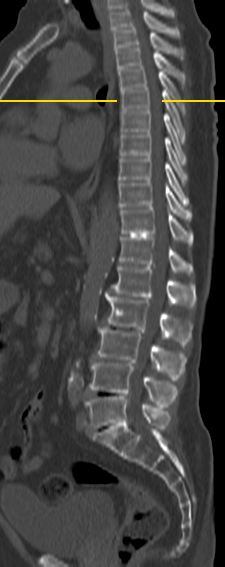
The yellow line on this side view shows where the following axial slice lies.
The line crosses the T6 vertebral body.
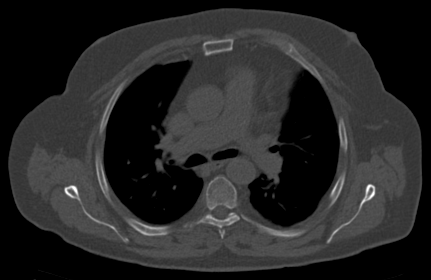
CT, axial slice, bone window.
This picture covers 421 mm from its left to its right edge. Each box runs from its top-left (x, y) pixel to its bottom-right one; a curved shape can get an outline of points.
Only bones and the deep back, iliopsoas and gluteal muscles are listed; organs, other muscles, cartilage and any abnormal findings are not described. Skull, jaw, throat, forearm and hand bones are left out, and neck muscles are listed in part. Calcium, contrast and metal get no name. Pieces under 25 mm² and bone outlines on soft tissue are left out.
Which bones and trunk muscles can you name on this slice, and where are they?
The part of T5 is at (219, 229) to (225, 237). T6 vertebra at (206, 176) to (235, 209) and (190, 213) to (238, 228). The left 4th rib is at (286, 44) to (326, 88). The left 5th rib is at (340, 119) to (346, 152). The left 6th rib is at (329, 175) to (343, 208). Left 7th rib at (242, 214) to (302, 235). Right 4th rib: (99, 82) to (123, 134). Right 5th rib: (96, 158) to (111, 201). The right 6th rib is at (127, 219) to (169, 235). The sternum is at (203, 38) to (233, 55). The left scapula is at outline (368, 184) (374, 186) (374, 195) (362, 205) (356, 216) (339, 229) (328, 241) (334, 230) (347, 222) (356, 213). Right scapula at outline (69, 185) (74, 185) (77, 188) (80, 200) (91, 216) (113, 226) (126, 240) (109, 226) (91, 219) (83, 211) (80, 203) (65, 193) (64, 188). The left deep back muscles are at (227, 226) to (265, 248). Right deep back muscles at (179, 226) to (217, 248).